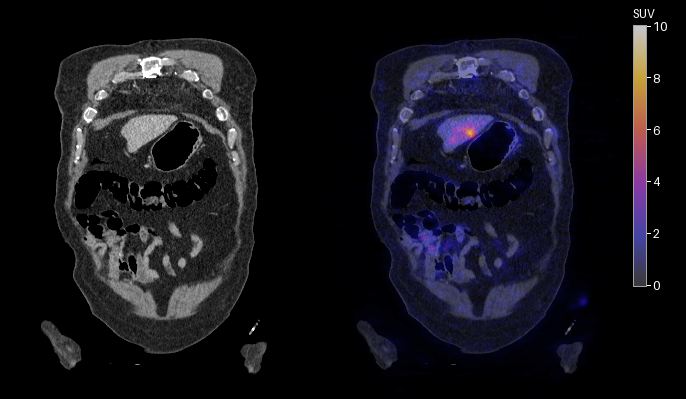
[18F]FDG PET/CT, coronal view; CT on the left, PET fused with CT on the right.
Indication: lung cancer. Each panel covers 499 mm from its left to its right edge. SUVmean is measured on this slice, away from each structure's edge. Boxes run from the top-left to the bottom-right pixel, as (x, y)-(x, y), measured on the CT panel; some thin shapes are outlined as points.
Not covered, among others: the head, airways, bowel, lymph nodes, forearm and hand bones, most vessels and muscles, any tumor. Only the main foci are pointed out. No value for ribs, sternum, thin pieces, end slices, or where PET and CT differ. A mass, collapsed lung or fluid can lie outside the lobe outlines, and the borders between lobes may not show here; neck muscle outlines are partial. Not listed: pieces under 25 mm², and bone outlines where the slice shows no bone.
The plane lies in the front part of the trunk.
[{"structure": "liver", "location": "(121, 114)-(177, 152)", "uptake": "SUVmean about 2.5 away from the focus"}, {"structure": "stomach", "location": "(150, 120)-(201, 172)", "uptake": "SUVmean about 0.5; in or next to it: peak SUV 7.3 in this picture"}, {"structure": "sternum", "location": "(140, 56)-(160, 77)"}, {"structure": "right ribs", "location": "(94, 90)-(101, 98) and (83, 107)-(92, 120)"}, {"structure": "left ribs", "location": "(194, 72)-(198, 80) and (204, 89)-(212, 97) and (218, 107)-(227, 119)"}]
Focal uptake in the liver, at (149, 128)-(157, 134): peak SUV 8.5 in this picture.